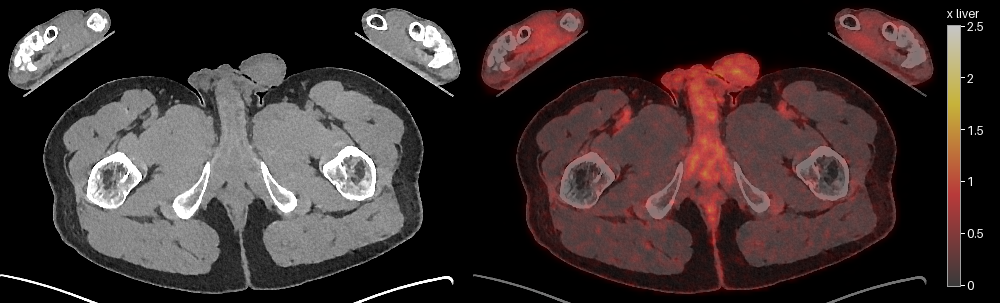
18F-FDG PET/CT, axial view; CT on the left, PET fused with CT on the right.
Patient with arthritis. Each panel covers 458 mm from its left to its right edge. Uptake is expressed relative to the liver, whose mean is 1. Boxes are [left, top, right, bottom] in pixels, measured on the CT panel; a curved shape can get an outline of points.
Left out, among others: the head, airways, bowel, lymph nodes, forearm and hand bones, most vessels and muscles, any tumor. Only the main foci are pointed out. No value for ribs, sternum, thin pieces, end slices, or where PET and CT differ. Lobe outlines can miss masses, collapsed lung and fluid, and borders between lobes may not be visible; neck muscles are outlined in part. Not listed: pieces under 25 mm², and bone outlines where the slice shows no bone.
Pelvic level.
The left gluteus maximus is at [267, 200, 397, 264], mean uptake 0.2 times the liver's. The right gluteus maximus is at [82, 210, 215, 272], mean uptake 0.2 times the liver's. Left iliopsoas: [325, 130, 346, 149]. Right iliopsoas: [122, 136, 138, 156]. Left inferior pubic (ischiopubic) ramus and ischium outline 262,162 273,180 293,193 296,206 290,212 283,212 272,200 260,172: mean uptake 0.2 times the liver's. Right inferior pubic (ischiopubic) ramus and ischium outline 206,164 210,165 210,171 201,200 190,217 180,218 172,204 177,196 197,183: mean uptake 0.2 times the liver's. Left femur [323, 146, 376, 198]: mean uptake 0.1 times the liver's. Right femur, [86, 152, 142, 207], mean uptake 0.1 times the liver's.